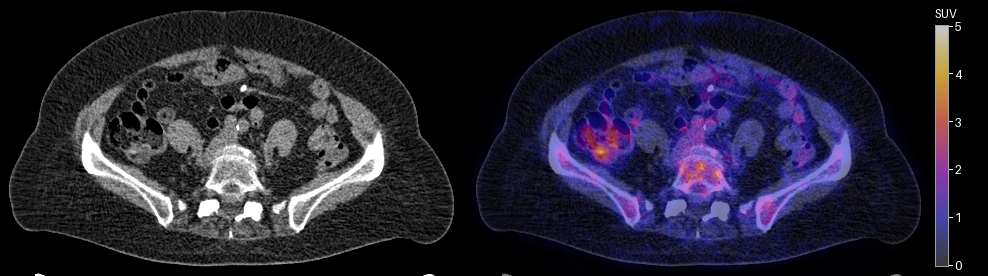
18F-FDG PET/CT, transverse slice; left: CT; right: fused PET/CT.
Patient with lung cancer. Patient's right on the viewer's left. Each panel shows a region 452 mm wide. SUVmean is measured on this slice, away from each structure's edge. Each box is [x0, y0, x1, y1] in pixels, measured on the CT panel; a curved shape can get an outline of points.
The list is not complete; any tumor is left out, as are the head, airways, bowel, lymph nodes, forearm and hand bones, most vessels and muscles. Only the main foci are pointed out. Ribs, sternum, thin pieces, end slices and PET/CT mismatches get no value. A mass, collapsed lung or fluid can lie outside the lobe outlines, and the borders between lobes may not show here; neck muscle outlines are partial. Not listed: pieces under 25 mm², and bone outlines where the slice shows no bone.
Lower abdomen, at the iliac crests.
| Structure | Location | Uptake |
|---|---|---|
| left common iliac artery | [236, 120, 249, 134] | - |
| right common iliac artery | [225, 117, 235, 127] | - |
| left common iliac vein | [230, 137, 236, 142] | - |
| right common iliac vein | [199, 135, 224, 167] | - |
| left deep back muscles | [239, 221, 282, 242] | SUVmean 0.6 |
| right deep back muscles | [179, 214, 226, 239] | SUVmean 0.7 |
| left gluteus medius | [313, 181, 369, 214] | SUVmean 0.4 |
| right gluteus medius | outline 97,178 109,178 129,186 141,195 149,208 145,210 137,207 129,200 103,190 97,185 | SUVmean 0.6 |
| left psoas | [265, 121, 295, 154] | SUVmean 0.7 |
| left iliacus | [300, 172, 335, 190] | - |
| right psoas | [167, 121, 201, 154] | SUVmean 0.6 |
| right iliacus | [122, 164, 158, 185] | - |
| left ilium | outline 374,129 379,129 383,138 381,171 372,179 354,180 322,197 296,233 290,227 288,206 291,198 313,191 353,168 373,140 | SUVmean 1.4 |
| right ilium | outline 88,128 103,157 154,191 169,197 173,216 166,227 160,224 150,203 135,188 121,180 90,173 83,167 80,144 83,132 | SUVmean 1.5 |
| sacrum | [197, 201, 213, 217] and [273, 201, 284, 213] and [179, 201, 186, 210] and [253, 202, 259, 212] | - |
| vertebrae (parts of two levels) | [231, 146, 247, 153] and [207, 156, 264, 195] and [246, 210, 253, 216] | SUVmean 2.1 |